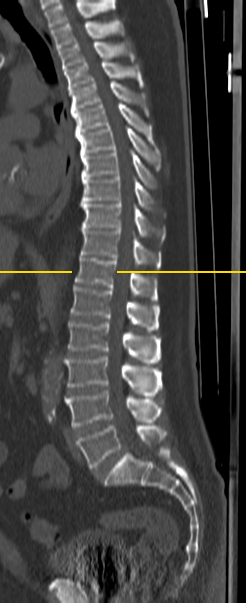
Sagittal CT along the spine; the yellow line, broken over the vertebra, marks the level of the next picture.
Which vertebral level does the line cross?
The line crosses the T12 vertebral body.
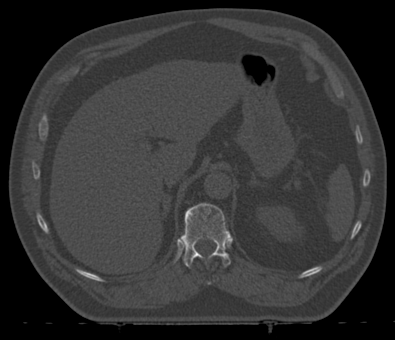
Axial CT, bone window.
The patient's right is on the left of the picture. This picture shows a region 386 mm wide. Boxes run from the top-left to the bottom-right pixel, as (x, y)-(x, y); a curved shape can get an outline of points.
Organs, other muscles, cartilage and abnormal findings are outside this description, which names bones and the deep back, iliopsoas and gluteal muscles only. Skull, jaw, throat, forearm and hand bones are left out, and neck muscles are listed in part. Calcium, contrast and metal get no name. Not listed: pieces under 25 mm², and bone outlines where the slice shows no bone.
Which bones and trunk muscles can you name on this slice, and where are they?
On this slice:
- T12 vertebra: (182, 202)-(230, 266)
- Left 8th rib: (356, 125)-(361, 143)
- Left 9th rib: (363, 168)-(369, 186)
- Left 10th rib: (351, 220)-(361, 238)
- Left 11th rib: (299, 267)-(321, 276)
- Right 8th rib: (39, 116)-(47, 138)
- Right 9th rib: (33, 160)-(39, 178)
- Right 10th rib: (37, 213)-(47, 232)
- Right 11th rib: (76, 268)-(102, 281)
- Right 12th rib: (175, 240)-(183, 259)
- Left deep back muscles: (214, 265)-(292, 301)
- Right deep back muscles: (116, 265)-(202, 303)